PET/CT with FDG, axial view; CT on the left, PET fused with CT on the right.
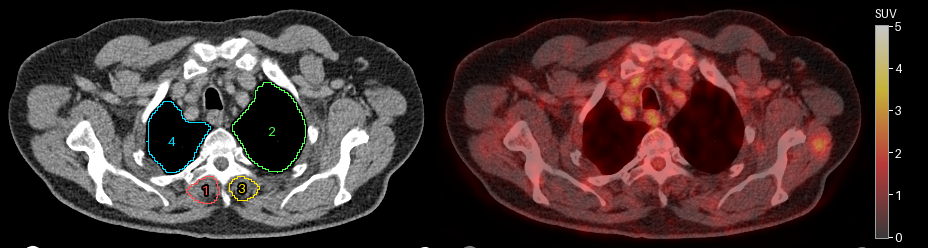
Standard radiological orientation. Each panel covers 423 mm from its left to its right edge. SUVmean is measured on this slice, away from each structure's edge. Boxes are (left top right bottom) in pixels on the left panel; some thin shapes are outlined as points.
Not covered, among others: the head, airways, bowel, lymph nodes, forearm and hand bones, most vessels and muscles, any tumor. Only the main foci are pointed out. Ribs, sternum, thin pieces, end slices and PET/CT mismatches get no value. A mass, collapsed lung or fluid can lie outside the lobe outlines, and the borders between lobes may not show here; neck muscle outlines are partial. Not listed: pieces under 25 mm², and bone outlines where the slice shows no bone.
Thoracic level.
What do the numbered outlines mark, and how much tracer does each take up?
1: right paraspinal muscles, mean SUV 0.9
2: upper lobe of the left lung, mean SUV 0.5
3: left paraspinal muscles, mean SUV 0.9
4: upper lobe of the right lung, mean SUV 0.6
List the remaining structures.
Right lobe of the thyroid: (195 80 204 87)
Left clavicle: (236 52 256 69)
Right clavicle: (183 57 205 78); mean SUV 1.4
Left scapula: outline 353,128 364,130 368,139 354,146 349,153 350,162 344,178 349,198 334,203 340,188 335,175 316,179 303,190 293,193 311,177 337,163 341,141; mean SUV 0.9
Right scapula: outline 82,121 90,124 108,162 155,191 107,171 102,178 102,188 111,203 99,201 88,173 88,154 71,148 67,143 72,129; mean SUV 1.0
Sternum: (191 39 248 61)
Vertebrae (parts of two levels): (203 129 234 154) and outline 228,153 233,155 238,166 250,170 253,177 234,174 223,183 211,172 191,185 188,183 191,173 205,166 211,155 214,155 211,161 214,168 224,172 229,166 228,156 225,155 and (222 192 228 202); mean SUV 1.6
Right ribs: (143 84 167 121) and outline 202,151 205,153 204,160 191,169 186,177 175,178 165,185 152,182 152,178 182,172 201,155 and (134 152 144 165)
Left ribs: outline 265,61 281,70 296,92 297,98 287,88 277,85 266,75 263,69 and (308 127 316 143) and (236 148 249 163) and (292 164 305 177)